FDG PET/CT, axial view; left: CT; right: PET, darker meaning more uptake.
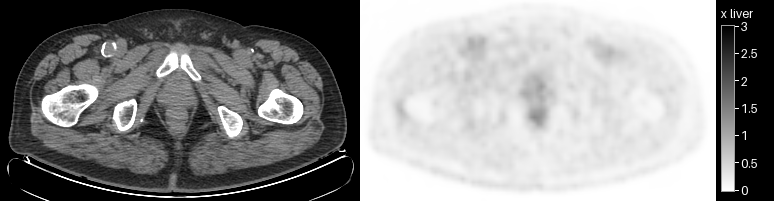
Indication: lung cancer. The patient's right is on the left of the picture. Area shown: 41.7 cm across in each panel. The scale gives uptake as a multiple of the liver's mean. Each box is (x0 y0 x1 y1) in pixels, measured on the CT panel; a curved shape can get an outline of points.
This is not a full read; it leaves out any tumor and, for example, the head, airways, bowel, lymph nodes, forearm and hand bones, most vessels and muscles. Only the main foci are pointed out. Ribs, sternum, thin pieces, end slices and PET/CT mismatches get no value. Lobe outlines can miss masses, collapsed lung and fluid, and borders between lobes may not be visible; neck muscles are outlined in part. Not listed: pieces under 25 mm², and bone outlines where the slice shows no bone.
The slice passes through the pelvis.
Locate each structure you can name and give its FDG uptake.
On this slice:
- Right femoral artery: (104 41 114 53)
- Right femoral vein: (118 44 122 49)
- Left gluteus maximus: (191 128 316 174); about 0.3 x liver
- Right gluteus maximus: (36 124 164 172); about 0.3 x liver
- Left iliopsoas muscle: (263 72 277 90)
- Right iliopsoas muscle: (75 59 98 77); about 0.4 x liver
- Left ischium: (218 106 241 137); about 0.2 x liver
- Left pubis: (180 53 200 81)
- Right ischium: (113 99 136 130); about 0.3 x liver
- Right pubis: (156 52 177 77); about 0.4 x liver
- Left femur: (259 89 303 124); about 0.1 x liver
- Right femur: (42 83 98 126); about 0.2 x liver